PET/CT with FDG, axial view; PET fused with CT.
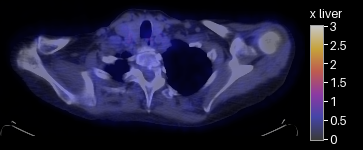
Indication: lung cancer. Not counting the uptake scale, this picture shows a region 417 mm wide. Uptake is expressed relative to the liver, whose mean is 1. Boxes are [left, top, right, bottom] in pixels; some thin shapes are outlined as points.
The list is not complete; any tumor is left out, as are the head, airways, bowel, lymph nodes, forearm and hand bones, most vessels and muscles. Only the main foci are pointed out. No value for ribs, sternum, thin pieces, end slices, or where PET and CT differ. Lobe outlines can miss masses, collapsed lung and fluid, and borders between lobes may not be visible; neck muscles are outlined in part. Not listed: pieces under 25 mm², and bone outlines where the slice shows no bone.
Lower neck and top of the chest.
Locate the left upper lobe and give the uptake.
At [164, 41, 210, 94]; mean uptake 0.2 times the liver's.
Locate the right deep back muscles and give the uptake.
At [126, 84, 144, 106]; mean uptake 0.4 times the liver's.
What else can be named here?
Vertebrae (parts of four levels): [137, 46, 153, 52] and [136, 53, 159, 68] and outline 155,68 159,69 163,83 152,92 148,105 142,86 137,81 128,81 127,78 138,70 143,79 150,83 156,76 and [162, 90, 171, 97]; mean uptake 0.5 times the liver's
Right thyroid lobe: [129, 19, 142, 39]
Left humerus: [258, 31, 280, 53]
Left ribs: [189, 43, 200, 47] and [207, 50, 215, 60] and [158, 54, 162, 60] and [162, 66, 165, 72] and [203, 72, 215, 87] and [166, 84, 176, 94]
Left thyroid lobe: [148, 19, 162, 34]
Right scapula: outline 34,46 36,46 35,53 43,67 60,86 74,97 72,101 68,102 64,93 58,92 48,80 26,67 30,60 29,50 and [81, 73, 94, 104]; mean uptake 0.2 times the liver's
Left scapula: outline 237,36 242,37 247,47 255,50 255,54 240,51 236,55 240,64 251,65 252,68 223,90 206,110 213,97 231,75 228,63 233,59 232,41
Left deep back muscles: [153, 92, 170, 109]; mean uptake 0.3 times the liver's
Right clavicle: [41, 40, 67, 52]
Left clavicle: [205, 22, 228, 36]
Right ribs: [102, 56, 135, 63] and [95, 69, 113, 78] and [122, 71, 132, 78] and [106, 85, 126, 93]
Right upper lobe: [108, 61, 125, 75] and [122, 54, 126, 57]